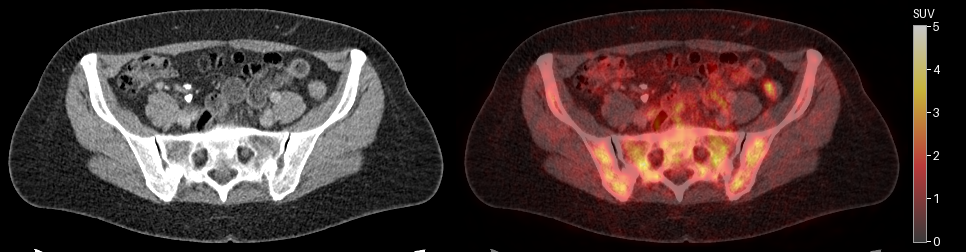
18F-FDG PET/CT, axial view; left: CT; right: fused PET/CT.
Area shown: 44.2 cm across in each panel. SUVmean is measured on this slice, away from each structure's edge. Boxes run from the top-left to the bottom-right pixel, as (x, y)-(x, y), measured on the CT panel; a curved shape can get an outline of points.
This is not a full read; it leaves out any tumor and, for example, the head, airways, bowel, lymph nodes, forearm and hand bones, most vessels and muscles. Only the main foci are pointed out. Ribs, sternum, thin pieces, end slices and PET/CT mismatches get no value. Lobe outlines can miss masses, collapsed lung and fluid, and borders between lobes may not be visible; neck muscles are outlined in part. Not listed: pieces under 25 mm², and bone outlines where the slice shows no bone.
The slice passes through the pelvis.
Left iliac artery at (271, 91)-(281, 101). Right iliac artery at (174, 87)-(185, 98). Left iliac vein at (260, 114)-(274, 126). The right iliac vein is at (177, 110)-(191, 124). Left deep back muscles (231, 185)-(264, 203): SUVmean about 0.7. Right deep back muscles, (182, 185)-(217, 203), SUVmean about 0.8. Left gluteus maximus (300, 154)-(361, 192): SUVmean about 0.6. Right gluteus maximus (86, 156)-(148, 195): SUVmean about 0.8. Left gluteus medius, outline (369, 76) (378, 82) (382, 98) (378, 123) (371, 137) (365, 143) (340, 150) (308, 169) (306, 164) (323, 134) (354, 112), SUVmean about 0.7. Right gluteus medius outline (69, 98) (79, 99) (124, 142) (136, 159) (137, 169) (121, 164) (107, 153) (89, 149) (78, 140) (66, 109): SUVmean about 0.8. Right gluteus minimus at (78, 76)-(88, 104). Left iliacus, outline (345, 67) (348, 67) (348, 83) (341, 103) (319, 123) (297, 129) (294, 125) (334, 92), SUVmean about 0.7. Left psoas (272, 93)-(304, 121): SUVmean about 0.7. Right psoas, (146, 93)-(177, 124), SUVmean about 0.6. Right iliacus outline (106, 88) (123, 107) (150, 125) (153, 132) (145, 135) (123, 126) (106, 103): SUVmean about 0.6. The left ilium is at outline (352, 50) (362, 51) (365, 56) (359, 68) (353, 103) (342, 117) (319, 133) (293, 190) (274, 200) (269, 192) (269, 173) (275, 167) (277, 175) (282, 172) (292, 133) (318, 127) (342, 103) (348, 89), SUVmean about 2.2. Right ilium, outline (91, 53) (96, 54) (100, 90) (114, 118) (141, 138) (153, 136) (161, 166) (170, 168) (177, 176) (176, 192) (170, 200) (165, 201) (152, 192) (123, 133) (100, 117) (92, 106) (88, 79) (80, 63) (86, 54), SUVmean about 2.1. The sacrum is at (157, 127)-(287, 201), SUVmean about 2.3.